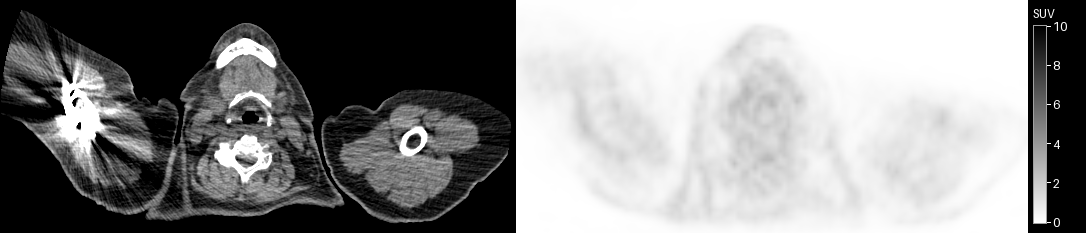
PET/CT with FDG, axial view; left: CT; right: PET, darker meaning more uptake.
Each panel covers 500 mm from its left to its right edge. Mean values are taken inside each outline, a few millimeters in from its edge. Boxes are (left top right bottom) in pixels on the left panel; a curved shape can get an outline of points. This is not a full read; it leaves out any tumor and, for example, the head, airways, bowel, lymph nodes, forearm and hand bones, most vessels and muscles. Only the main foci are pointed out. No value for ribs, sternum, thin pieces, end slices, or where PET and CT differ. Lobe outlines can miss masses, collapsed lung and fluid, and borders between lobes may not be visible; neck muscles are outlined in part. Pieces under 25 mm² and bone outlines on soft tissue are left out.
Level of the middle cervical spine.
Structures:
Left humerus: (399 127 427 156); SUVmean 0.9
Right humerus: outline 73,81 96,110 99,123 97,130 80,114 84,102 79,97 71,100 70,96 74,91 65,91 62,88 64,82
Cervical vertebrae (parts of two levels): (240 135 256 143) and (215 142 271 180); SUVmean 1.6